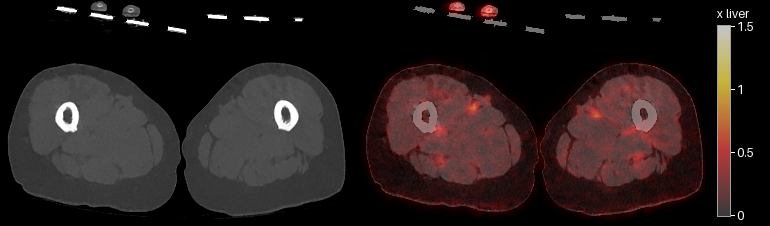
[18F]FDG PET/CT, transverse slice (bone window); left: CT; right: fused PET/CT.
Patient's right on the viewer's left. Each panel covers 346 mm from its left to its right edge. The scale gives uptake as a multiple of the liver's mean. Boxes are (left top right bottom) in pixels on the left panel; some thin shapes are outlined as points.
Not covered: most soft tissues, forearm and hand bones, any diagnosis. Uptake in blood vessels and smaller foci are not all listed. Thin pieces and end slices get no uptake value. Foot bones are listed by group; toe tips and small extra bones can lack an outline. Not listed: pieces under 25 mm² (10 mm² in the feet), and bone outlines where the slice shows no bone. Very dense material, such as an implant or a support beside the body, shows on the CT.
Thigh level.
Structures:
Left femur: (274 99 299 130); mean uptake 0.1 times the liver's
Right femur: (54 100 79 131); mean uptake 0.2 times the liver's